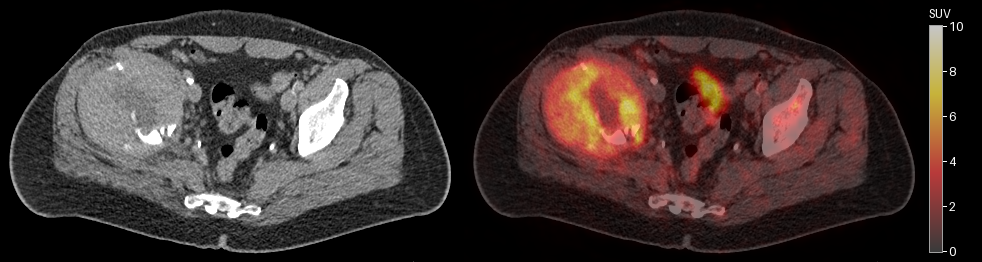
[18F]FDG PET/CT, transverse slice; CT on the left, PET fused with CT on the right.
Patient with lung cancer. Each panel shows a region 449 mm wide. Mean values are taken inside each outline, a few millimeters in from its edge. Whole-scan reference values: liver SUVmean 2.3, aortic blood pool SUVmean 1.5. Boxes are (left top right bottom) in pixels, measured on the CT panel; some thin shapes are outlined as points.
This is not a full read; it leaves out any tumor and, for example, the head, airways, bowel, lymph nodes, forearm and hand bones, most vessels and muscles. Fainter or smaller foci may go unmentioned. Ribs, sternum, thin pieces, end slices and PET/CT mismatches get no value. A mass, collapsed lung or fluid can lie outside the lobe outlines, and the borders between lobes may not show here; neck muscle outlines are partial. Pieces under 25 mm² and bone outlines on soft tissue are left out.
The slice passes through the pelvis.
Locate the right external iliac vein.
At (187 84 200 101).
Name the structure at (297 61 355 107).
Left iliopsoas, SUVmean 1.1.
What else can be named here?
Right gluteus medius: (57 70 106 149); SUVmean 1.1
Right gluteus minimus: (91 64 104 75)
Right ilium: (135 122 174 145) and (108 62 123 72)
Left external iliac artery: (293 79 303 91)
Left ilium: (298 79 348 155); SUVmean 2.4
Right external iliac artery: (182 70 192 83)
Left gluteus medius: (350 85 399 165) and (325 159 338 165); SUVmean 1.3
Left gluteus minimus: (329 82 369 156); SUVmean 1.4
Left gluteus maximus: outline 397,151 400,154 398,175 390,183 335,199 280,223 269,223 262,217 267,206 278,196 308,178 368,163; SUVmean 0.8
Left external iliac vein: (281 89 295 109)
Right gluteus maximus: outline 59,139 108,167 167,183 179,194 181,210 171,211 151,198 62,170 54,154; SUVmean 0.8
Sacrum: (185 193 260 217); SUVmean 1.1
Right iliopsoas: outline 124,49 154,56 173,67 181,81 180,99 157,71 140,62 117,60 116,52; SUVmean 1.8
There is also increased uptake at (85 62 149 152), (143 81 179 145) and (229 69 260 113) (brightest of these: peak SUV 8.1 in this picture).